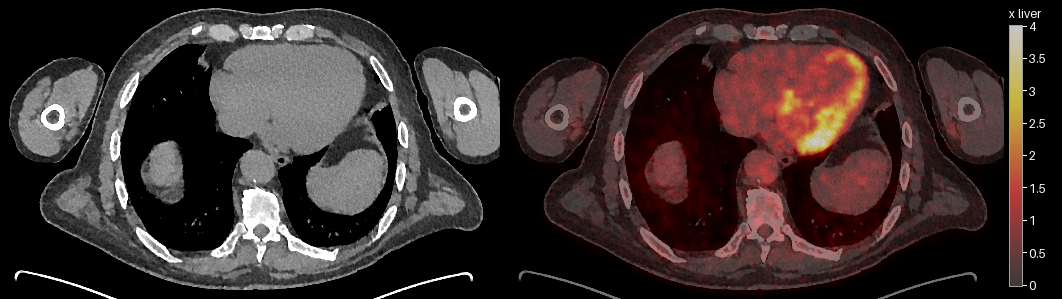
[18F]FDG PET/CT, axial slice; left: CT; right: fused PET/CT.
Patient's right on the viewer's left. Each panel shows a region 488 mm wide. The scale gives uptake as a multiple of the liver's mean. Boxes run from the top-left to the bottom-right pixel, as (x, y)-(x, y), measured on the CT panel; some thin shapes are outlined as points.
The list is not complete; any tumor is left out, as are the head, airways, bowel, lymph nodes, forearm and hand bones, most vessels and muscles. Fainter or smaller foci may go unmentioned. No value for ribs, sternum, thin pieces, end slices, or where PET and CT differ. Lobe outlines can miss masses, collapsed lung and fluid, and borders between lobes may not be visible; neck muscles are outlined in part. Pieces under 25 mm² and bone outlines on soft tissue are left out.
Level of the lung bases and upper abdomen.
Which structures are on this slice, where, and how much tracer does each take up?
Liver: (143, 143)-(183, 194). The left lower lobe is at outline (379, 131) (395, 138) (397, 160) (391, 196) (377, 223) (365, 236) (346, 245) (316, 246) (301, 239) (284, 205) (280, 169) (292, 163) (295, 157) (322, 151) (319, 159) (307, 165) (303, 174) (302, 188) (308, 205) (326, 215) (355, 218) (372, 207) (389, 180) (389, 155), mean uptake 0.3 times the liver's. Right lower lobe (120, 115)-(251, 250): mean uptake 0.3 times the liver's. Right middle lobe (123, 45)-(214, 136): mean uptake 0.2 times the liver's. Left upper lobe at (375, 106)-(395, 137). The spleen is at (309, 151)-(385, 213), mean uptake 0.7 times the liver's. Myocardium, outline (334, 49) (355, 56) (361, 66) (364, 75) (361, 102) (347, 125) (325, 145) (313, 151) (297, 151) (283, 139) (296, 143) (308, 141) (333, 122) (353, 95) (356, 86) (353, 64) (344, 57) (323, 62) (282, 110) (276, 128) (272, 123) (272, 106) (292, 76) (312, 59), mean uptake 1.9 times the liver's. Left atrium at (277, 132)-(284, 138). The right atrium is at (211, 72)-(268, 135), mean uptake 0.8 times the liver's. The left ventricle is at (277, 58)-(355, 142), mean uptake 1.5 times the liver's. Right ventricle (228, 44)-(333, 111): mean uptake 0.8 times the liver's. Aorta (240, 149)-(274, 182): mean uptake 1.0 times the liver's. Inferior vena cava: (218, 118)-(231, 134). The left deep back muscles are at (265, 246)-(315, 271), mean uptake 0.3 times the liver's. Right deep back muscles (212, 246)-(255, 269): mean uptake 0.3 times the liver's. The left humerus is at (455, 95)-(477, 121), mean uptake 0.2 times the liver's. Right humerus, (40, 103)-(64, 128), mean uptake 0.2 times the liver's. Sternum at (247, 26)-(274, 39). Vertebrae (parts of two levels), (242, 187)-(279, 242) and (257, 246)-(265, 262), mean uptake 0.7 times the liver's. Right ribs at (120, 72)-(138, 106) and (111, 130)-(119, 160) and (115, 179)-(127, 208) and outline (240, 223) (243, 224) (245, 230) (240, 234) (232, 250) (225, 256) (210, 257) (210, 252) (228, 240) and outline (135, 227) (144, 230) (157, 243) (164, 246) (169, 255) (181, 262) (169, 262) (161, 255) (155, 254) (140, 240). The left ribs are at (369, 56)-(392, 89) and (399, 123)-(407, 146) and (396, 163)-(405, 189) and (373, 206)-(396, 240) and (280, 224)-(286, 234) and (287, 238)-(336, 260).